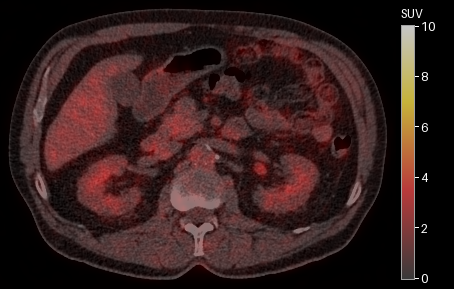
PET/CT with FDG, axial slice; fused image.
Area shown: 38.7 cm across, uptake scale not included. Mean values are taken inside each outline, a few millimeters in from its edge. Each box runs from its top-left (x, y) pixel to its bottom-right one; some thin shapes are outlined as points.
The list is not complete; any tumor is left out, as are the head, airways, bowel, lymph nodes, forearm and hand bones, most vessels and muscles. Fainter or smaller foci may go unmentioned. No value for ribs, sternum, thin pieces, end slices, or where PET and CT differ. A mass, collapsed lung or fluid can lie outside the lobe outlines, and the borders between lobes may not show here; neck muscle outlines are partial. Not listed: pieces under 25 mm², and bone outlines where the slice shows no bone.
The slice passes through the abdomen.
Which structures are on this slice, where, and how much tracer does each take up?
[{"structure": "gallbladder", "location": "(111, 73) to (139, 105)", "uptake": "SUVmean 0.8"}, {"structure": "left kidney", "location": "(252, 154) to (319, 212)", "uptake": "SUVmean 1.9"}, {"structure": "right kidney", "location": "(77, 156) to (142, 215)", "uptake": "SUVmean 2.0"}, {"structure": "liver", "location": "(44, 53) to (143, 170)", "uptake": "SUVmean 1.9"}, {"structure": "pancreas", "location": "(160, 96) to (200, 138)", "uptake": "SUVmean 1.8"}, {"structure": "stomach", "location": "(146, 45) to (227, 96)", "uptake": "SUVmean 0.7"}, {"structure": "aorta", "location": "(189, 143) to (213, 162)", "uptake": "SUVmean 1.6"}, {"structure": "inferior vena cava", "location": "(155, 140) to (180, 158)", "uptake": "SUVmean 1.6"}, {"structure": "left deep back muscles", "location": "(206, 227) to (284, 266)", "uptake": "SUVmean 0.8"}, {"structure": "right deep back muscles", "location": "(104, 233) to (191, 266)", "uptake": "SUVmean 0.9"}, {"structure": "left psoas", "location": "(228, 186) to (237, 212)"}, {"structure": "right psoas", "location": "(158, 193) to (170, 216)"}, {"structure": "vertebra", "location": "(171, 185) to (220, 210) and (184, 223) to (211, 255)"}, {"structure": "right ribs", "location": "(34, 108) to (42, 124) and (35, 176) to (46, 198)"}, {"structure": "left ribs", "location": "(346, 183) to (360, 206) and (294, 227) to (308, 232)"}]